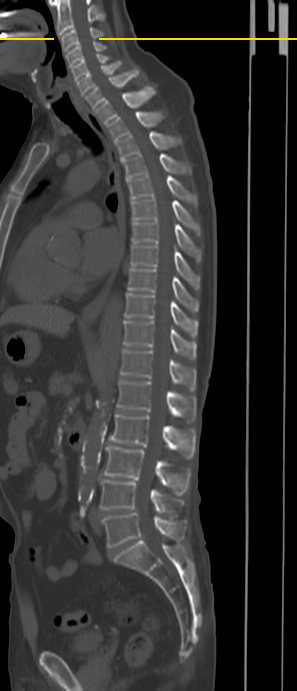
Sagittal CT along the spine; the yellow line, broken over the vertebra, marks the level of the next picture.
The line crosses the C3 vertebral body.
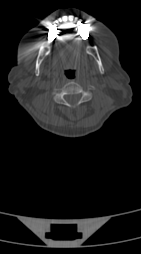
CT, axial slice, bone window.
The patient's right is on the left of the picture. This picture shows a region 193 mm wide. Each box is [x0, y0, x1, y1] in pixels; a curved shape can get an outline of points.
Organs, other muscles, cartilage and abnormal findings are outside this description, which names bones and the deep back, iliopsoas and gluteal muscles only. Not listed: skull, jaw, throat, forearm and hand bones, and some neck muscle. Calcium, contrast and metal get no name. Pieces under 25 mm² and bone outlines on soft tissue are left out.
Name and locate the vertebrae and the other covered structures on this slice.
| Structure | Location |
|---|---|
| C3 vertebra | [52, 82, 94, 106] |